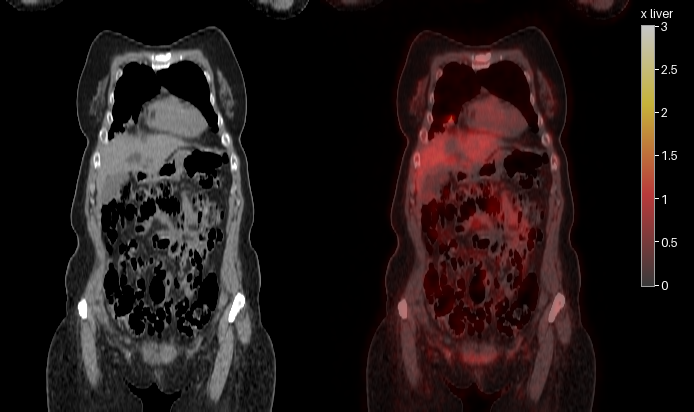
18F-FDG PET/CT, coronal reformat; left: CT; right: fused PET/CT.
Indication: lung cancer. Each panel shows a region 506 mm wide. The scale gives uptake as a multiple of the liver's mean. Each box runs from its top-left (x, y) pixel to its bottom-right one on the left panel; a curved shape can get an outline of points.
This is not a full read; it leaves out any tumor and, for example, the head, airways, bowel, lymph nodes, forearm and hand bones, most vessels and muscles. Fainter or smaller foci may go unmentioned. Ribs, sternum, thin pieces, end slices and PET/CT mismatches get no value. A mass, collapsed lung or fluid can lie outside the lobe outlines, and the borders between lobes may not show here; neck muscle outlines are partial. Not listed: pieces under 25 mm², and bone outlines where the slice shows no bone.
The plane lies in the front part of the trunk.
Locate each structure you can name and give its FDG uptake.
[{"structure": "gallbladder", "location": "(100, 172) to (128, 202)", "uptake": "mean uptake 0.5 times the liver's"}, {"structure": "liver", "location": "outline (117, 134) (127, 134) (128, 137) (138, 137) (139, 140) (154, 137) (155, 134) (168, 134) (169, 137) (178, 137) (179, 140) (183, 140) (185, 146) (179, 146) (170, 155) (167, 155) (158, 171) (116, 171) (115, 174) (109, 174) (105, 183) (102, 184) (101, 193) (99, 194) (101, 208) (99, 209) (99, 217) (97, 217) (96, 181) (100, 171) (100, 162) (102, 161) (104, 150) (111, 143) (112, 137) (116, 137)", "uptake": "here 0.8 times the whole liver's mean"}, {"structure": "right middle lobe", "location": "(109, 91) to (155, 136)", "uptake": "mean uptake 0.3 times the liver's"}, {"structure": "left upper lobe", "location": "(158, 62) to (216, 130)", "uptake": "mean uptake 0.2 times the liver's"}, {"structure": "right upper lobe", "location": "(115, 66) to (160, 96)", "uptake": "mean uptake 0.2 times the liver's"}, {"structure": "stomach", "location": "(136, 150) to (190, 183)", "uptake": "mean uptake 0.3 times the liver's"}, {"structure": "myocardium", "location": "(185, 109) to (206, 133)"}, {"structure": "right ventricle", "location": "(150, 97) to (192, 136)", "uptake": "mean uptake 0.6 times the liver's"}, {"structure": "left iliopsoas", "location": "(218, 306) to (229, 345)"}, {"structure": "left ilium", "location": "(229, 293) to (244, 320)"}, {"structure": "right ilium", "location": "(78, 300) to (86, 317)"}, {"structure": "sternum", "location": "(153, 53) to (170, 71)"}, {"structure": "right ribs", "location": "(117, 72) to (121, 77) and (110, 94) to (113, 102) and (107, 112) to (112, 121) and (100, 131) to (107, 143) and (94, 153) to (99, 164)"}, {"structure": "left ribs", "location": "(205, 72) to (209, 80) and (210, 97) to (213, 105) and (218, 115) to (222, 127) and (221, 134) to (228, 146) and (231, 156) to (237, 168)"}]